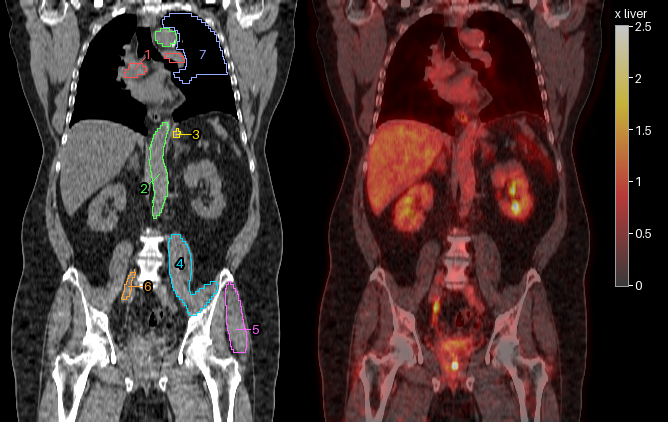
PET/CT with FDG, coronal slice; CT on the left, PET fused with CT on the right.
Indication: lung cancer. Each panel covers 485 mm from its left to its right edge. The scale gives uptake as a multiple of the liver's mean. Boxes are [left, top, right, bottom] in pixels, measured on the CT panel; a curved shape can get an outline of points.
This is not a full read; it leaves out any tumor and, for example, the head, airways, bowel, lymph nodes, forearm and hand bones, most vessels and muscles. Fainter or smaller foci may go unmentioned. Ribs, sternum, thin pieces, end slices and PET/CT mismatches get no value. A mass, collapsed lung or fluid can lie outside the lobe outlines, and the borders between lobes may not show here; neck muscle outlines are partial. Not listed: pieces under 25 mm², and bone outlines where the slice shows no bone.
The plane lies in the middle of the trunk.
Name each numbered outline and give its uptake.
1: pulmonary artery, mean uptake 0.7 times the liver's
2: aorta, mean uptake 0.7 times the liver's
3: stomach
4: left iliopsoas, mean uptake 0.2 times the liver's
5: left gluteus medius, mean uptake 0.2 times the liver's
6: right iliac vein
7: left upper lobe, mean uptake 0.2 times the liver's
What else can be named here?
Left adrenal gland: [173, 144, 182, 158]
Right adrenal gland: [127, 153, 138, 171]
Left kidney: [184, 159, 225, 218]; mean uptake 1.0 times the liver's
Right kidney: [89, 184, 126, 230]; mean uptake 1.1 times the liver's
Liver: [60, 119, 142, 215]; here 1.1 times the whole liver's mean
Left lower lobe: [173, 75, 236, 121]; mean uptake 0.3 times the liver's
Right lower lobe: [70, 91, 146, 133]; mean uptake 0.3 times the liver's
Right middle lobe: [75, 75, 124, 102]; mean uptake 0.2 times the liver's
Right upper lobe: [79, 13, 135, 83]; mean uptake 0.2 times the liver's
Spleen: [211, 122, 226, 137] and [233, 144, 239, 155]
Left atrium: [133, 75, 168, 102]; mean uptake 0.7 times the liver's
Left iliac vein: [156, 284, 176, 312]
Portal and splenic vein: [203, 141, 208, 146]
Right gluteus medius: [45, 281, 71, 358]; mean uptake 0.3 times the liver's
Left gluteus minimus: [211, 303, 226, 355]; mean uptake 0.2 times the liver's
Right gluteus minimus: [62, 297, 85, 352]; mean uptake 0.3 times the liver's
Right iliopsoas: outline 119,244 129,244 129,262 120,290 111,300 107,312 100,312 99,308 95,308 86,299 81,278 85,278 95,291 104,291 108,287 112,259; mean uptake 0.3 times the liver's
Left ilium and acetabulum: outline 223,269 227,269 230,272 232,280 228,280 224,284 217,297 208,328 210,346 192,346 188,352 183,353 183,362 180,365 179,353 187,333 188,322 191,316 196,316 197,313 200,313 201,309 205,309 216,296 220,287 220,275; mean uptake 0.4 times the liver's
Left inferior pubic (ischiopubic) ramus: [159, 375, 167, 390]
Right ilium and acetabulum: outline 67,269 75,269 78,283 86,299 91,306 98,309 99,313 104,313 106,316 107,330 114,350 115,362 111,362 110,358 109,362 105,362 107,356 110,358 110,353 106,352 102,346 97,346 96,343 90,343 89,346 88,343 84,343 83,338 86,337 87,330 86,313 80,291 77,287 74,287 71,280 64,280; mean uptake 0.5 times the liver's
Right inferior pubic (ischiopubic) ramus: [125, 378, 131, 390]
Sacrum: [140, 284, 153, 287]
Left clavicle: [206, 0, 214, 2]
Right clavicle: [94, 0, 101, 5]
Left femur: [187, 344, 240, 421]; mean uptake 0.2 times the liver's
Right femur: [53, 341, 106, 421]; mean uptake 0.3 times the liver's
Left humerus: [236, 0, 262, 21]; mean uptake 0.2 times the liver's
Right humerus: [40, 0, 66, 24]; mean uptake 0.2 times the liver's
Left scapula: [236, 13, 251, 27] and [223, 0, 229, 8]
Right scapula: [72, 0, 79, 8]
Vertebrae (parts of four levels): [145, 0, 160, 5] and [146, 6, 159, 12] and [140, 238, 161, 255] and [138, 259, 160, 280]
Right ribs: [113, 9, 123, 15] and [92, 25, 100, 33] and [83, 44, 88, 49] and [78, 56, 82, 65] and [72, 72, 77, 77] and [71, 84, 75, 90] and [69, 97, 73, 105] and [66, 113, 70, 124] and [61, 134, 66, 143] and [56, 163, 59, 171]
Left ribs: [163, 3, 190, 8] and [206, 19, 213, 27] and [217, 34, 222, 40] and [224, 47, 228, 55] and [228, 63, 232, 71] and [231, 75, 236, 83] and [234, 91, 239, 99] and [237, 109, 241, 121] and [242, 134, 246, 143] and [250, 163, 253, 171]
Increased uptake in or close to the left kidney lies at [203, 188, 207, 193] and [206, 203, 211, 212]; brightest of these: peak above 2.5 times the liver's mean, the top of the scale.
Further areas of uptake in the abdomen or pelvis: [145, 363, 150, 368] and [128, 303, 129, 308]; highest among them: peak above 2.5 times the liver's mean, the top of the scale.